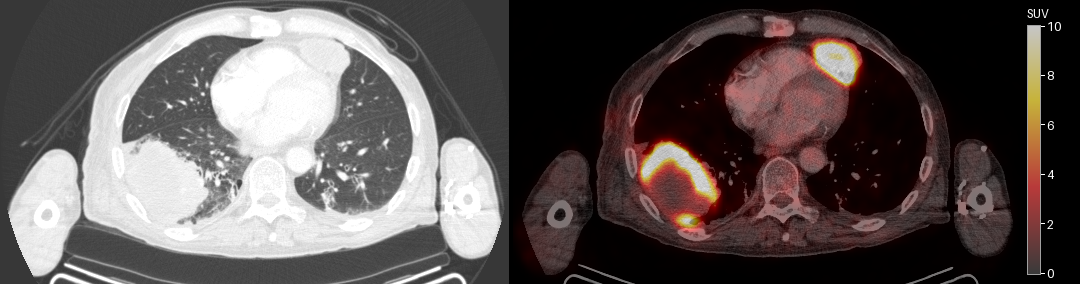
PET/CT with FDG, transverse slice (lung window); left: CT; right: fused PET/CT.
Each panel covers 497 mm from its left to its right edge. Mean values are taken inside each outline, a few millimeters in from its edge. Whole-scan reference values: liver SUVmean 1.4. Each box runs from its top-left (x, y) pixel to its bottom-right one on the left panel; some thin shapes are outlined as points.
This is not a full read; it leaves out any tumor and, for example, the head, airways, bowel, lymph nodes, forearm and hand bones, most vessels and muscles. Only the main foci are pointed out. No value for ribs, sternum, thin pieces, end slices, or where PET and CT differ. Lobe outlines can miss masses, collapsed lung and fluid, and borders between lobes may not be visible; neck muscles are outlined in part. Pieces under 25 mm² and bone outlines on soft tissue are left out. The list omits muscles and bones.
Chest.
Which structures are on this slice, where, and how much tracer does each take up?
Left lower lobe, (294, 113) to (411, 215), SUVmean 0.4, well below the liver. Right lower lobe, outline (194, 119) (217, 119) (237, 139) (234, 146) (237, 152) (250, 156) (251, 160) (243, 170) (236, 195) (230, 189) (228, 206) (191, 224) (183, 216) (193, 212) (207, 194) (202, 177) (192, 168) (196, 165) (156, 140) (143, 143) (132, 155) (127, 153) (147, 133), SUVmean 0.5, well below the liver. The right middle lobe is at (121, 35) to (262, 154), SUVmean 0.4, well below the liver. Left upper lobe (326, 46) to (407, 134): SUVmean 0.4, well below the liver. Myocardium outline (308, 67) (327, 72) (334, 79) (337, 90) (333, 115) (317, 126) (309, 121) (323, 105) (324, 95) (319, 85) (312, 83) (302, 88) (272, 89) (278, 79): SUVmean 1.1, below the liver. Left atrium, (249, 106) to (308, 145), SUVmean 1.3, similar to the liver. The right atrium is at (209, 64) to (263, 128), SUVmean 1.3, similar to the liver. The left ventricle is at (271, 84) to (323, 120), SUVmean 1.4, similar to the liver. Right ventricle (241, 46) to (311, 92): SUVmean 1.4, similar to the liver. The aorta is at (286, 147) to (313, 172), SUVmean 1.4, similar to the liver.
A focus of increased uptake lies in the chest, left of the midline, next to the left upper lobe and the myocardium, at (299, 38) to (349, 86); peak above SUV 10, the top of the scale. An area of increased uptake lies in the chest, right of the midline, next to the right lower lobe, covering (125, 138) to (207, 211); peak above SUV 10, the top of the scale. A focus of increased uptake lies in the chest, right of the midline, next to a right rib and the right lower lobe, at (157, 209) to (190, 229); peak above SUV 10, the top of the scale.